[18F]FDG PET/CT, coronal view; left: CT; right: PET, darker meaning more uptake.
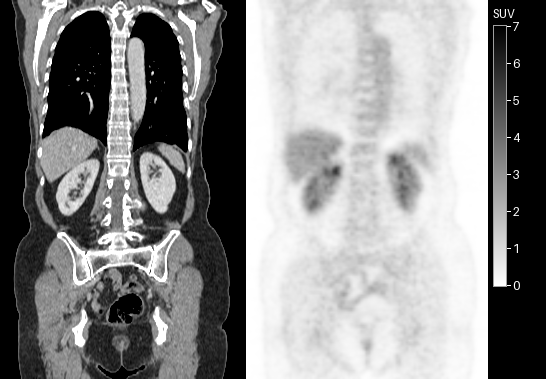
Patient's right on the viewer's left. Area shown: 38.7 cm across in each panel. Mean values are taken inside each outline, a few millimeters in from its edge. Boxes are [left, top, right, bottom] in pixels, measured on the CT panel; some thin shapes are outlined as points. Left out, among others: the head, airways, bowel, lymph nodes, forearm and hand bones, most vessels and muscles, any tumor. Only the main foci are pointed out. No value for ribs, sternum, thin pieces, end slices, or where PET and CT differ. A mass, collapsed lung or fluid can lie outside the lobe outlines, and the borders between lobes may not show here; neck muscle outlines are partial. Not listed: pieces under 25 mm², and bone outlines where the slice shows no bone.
The plane lies in the back part of the trunk.
On this slice:
Left kidney: [139, 152, 175, 211]; SUVmean 3.0
Right kidney: [55, 159, 99, 215]; SUVmean 3.0
Liver: [41, 128, 96, 181]; SUVmean 2.5
Left lower lobe: [133, 53, 187, 151]; SUVmean 0.6
Right lower lobe: [43, 51, 109, 143]; SUVmean 0.6
Left upper lobe: [130, 13, 178, 52]; SUVmean 0.6
Right upper lobe: [55, 11, 109, 53]; SUVmean 0.6
Spleen: [158, 144, 184, 172]; SUVmean 1.9
Aorta: [127, 38, 146, 121]; SUVmean 2.0
Left deep back muscles: [125, 0, 136, 7]
Right deep back muscles: [102, 0, 114, 5]
Left gluteus maximus: [159, 266, 200, 378]; SUVmean 0.7
Right gluteus maximus: [35, 270, 68, 378]; SUVmean 0.7
Left gluteus medius: [168, 236, 190, 277]; SUVmean 0.7
Right gluteus medius: [46, 238, 72, 288]; SUVmean 0.7
Left psoas: [130, 169, 134, 181]
Right psoas: outline 104,169 103,192 101,193 101,200 98,205 96,217 93,208 96,204 96,193; SUVmean 0.8
Left ilium: [149, 229, 178, 280]; SUVmean 1.2
Left hip bone: [153, 308, 166, 344]; SUVmean 1.2
Right ilium: outline 57,233 65,233 79,250 84,251 87,267 89,268 89,279 81,284 74,282 74,261 71,251; SUVmean 1.2
Right hip bone: [73, 310, 86, 346]; SUVmean 1.2
Sacrum: [86, 246, 152, 277]; SUVmean 1.3
Left clavicle: [179, 0, 193, 5]
Left scapula: outline 179,11 195,21 195,50 200,60 200,67 197,87 192,98 190,98 190,94 194,83 193,38 190,28 180,20 and [202, 0, 214, 12]; SUVmean 0.8
Right scapula: outline 43,0 65,0 65,7 58,8 52,13 45,28 37,53 37,83 34,76 33,60 38,21 44,12; SUVmean 1.1
Vertebrae (parts of 17 levels): [113, 2, 125, 10] and [102, 6, 117, 18] and [123, 6, 139, 18] and [111, 19, 129, 35] and [111, 36, 125, 46] and [111, 47, 124, 59] and [111, 60, 124, 70] and [111, 71, 125, 83] and [111, 84, 127, 97] and [111, 98, 127, 110] and [108, 111, 129, 125] and [107, 126, 129, 140] and [106, 143, 129, 157] and [107, 159, 129, 173] and [107, 178, 112, 187] and [124, 180, 129, 188] and [123, 193, 141, 209] and [102, 197, 110, 207] and [123, 210, 141, 224] and [101, 212, 109, 224] and [126, 231, 142, 241] and [98, 233, 126, 247]; SUVmean 1.6
Right ribs: [71, 8, 102, 18] and [57, 26, 63, 33] and [51, 41, 56, 50] and [46, 58, 51, 67] and [44, 73, 48, 82] and [43, 86, 47, 97] and [43, 103, 46, 112] and [40, 124, 42, 134] and [38, 148, 40, 157] and [41, 176, 42, 183]
Left ribs: [143, 8, 162, 16] and [169, 23, 176, 29] and [177, 36, 181, 42] and [180, 51, 184, 59] and [182, 66, 186, 76] and [183, 83, 186, 91] and [184, 99, 188, 108] and [187, 118, 189, 128] and [188, 139, 190, 151] and [187, 169, 189, 175]
Increased uptake in or close to the left kidney lies at [145, 156, 152, 164], [153, 173, 156, 177] and [155, 184, 160, 190]; brightest of these: peak SUV 4.8 in this picture. On PET there is increased uptake at [66, 201, 69, 204] and [79, 167, 92, 175], in or next to the right kidney (highest among them: peak SUV 5.5 in this picture).